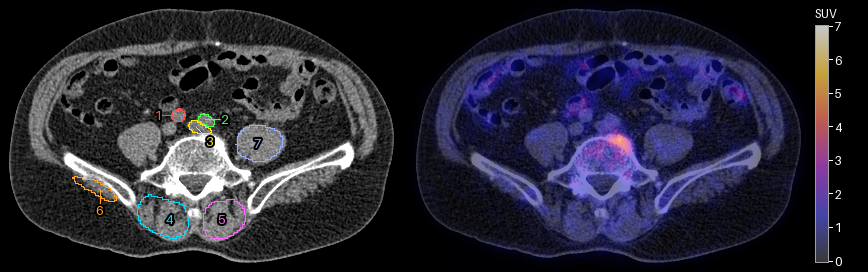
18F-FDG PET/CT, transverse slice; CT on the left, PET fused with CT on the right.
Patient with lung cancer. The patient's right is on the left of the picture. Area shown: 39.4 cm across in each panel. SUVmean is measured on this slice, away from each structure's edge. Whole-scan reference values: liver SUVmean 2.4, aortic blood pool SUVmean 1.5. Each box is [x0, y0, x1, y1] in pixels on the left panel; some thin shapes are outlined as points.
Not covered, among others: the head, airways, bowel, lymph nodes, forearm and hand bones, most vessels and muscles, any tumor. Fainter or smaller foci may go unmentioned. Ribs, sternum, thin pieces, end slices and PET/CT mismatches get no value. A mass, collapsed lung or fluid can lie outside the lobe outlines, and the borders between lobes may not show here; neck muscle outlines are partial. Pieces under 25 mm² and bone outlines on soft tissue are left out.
Lower abdomen, at the iliac crests.
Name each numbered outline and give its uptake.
1: right common iliac artery
2: left common iliac artery
3: left common iliac vein
4: right deep back muscles, SUVmean 0.7
5: left deep back muscles, SUVmean 0.9
6: right gluteus medius, SUVmean 0.6
7: left psoas, SUVmean 0.9
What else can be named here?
Right common iliac vein: [161, 122, 176, 135]
Left gluteus medius: [266, 167, 339, 206]; SUVmean 0.6
Right psoas: [120, 124, 159, 161]; SUVmean 0.8
Left ilium: outline 346,142 353,147 353,158 348,166 334,164 292,176 265,199 259,212 248,212 249,196 261,180 301,167; SUVmean 1.0
Right ilium: outline 66,151 127,185 136,201 133,206 126,206 99,179 84,176 64,163 63,153; SUVmean 0.9
Vertebra: [141, 136, 248, 200]; SUVmean 1.8